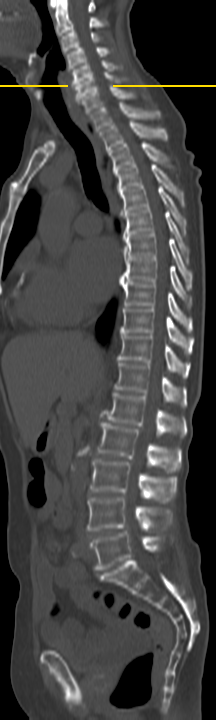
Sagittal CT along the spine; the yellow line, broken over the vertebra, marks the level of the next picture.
The slice is at C6.
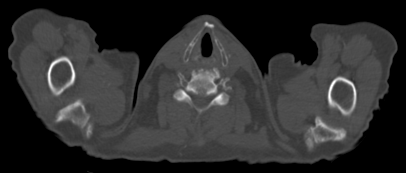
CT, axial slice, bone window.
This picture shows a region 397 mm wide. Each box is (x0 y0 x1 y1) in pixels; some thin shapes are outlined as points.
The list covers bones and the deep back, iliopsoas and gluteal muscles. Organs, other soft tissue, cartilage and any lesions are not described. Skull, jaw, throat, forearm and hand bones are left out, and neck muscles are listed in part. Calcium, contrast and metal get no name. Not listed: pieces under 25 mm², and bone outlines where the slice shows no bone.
[{"structure": "C6", "location": "(185 69 230 94) and (177 73 185 86) and (213 102 225 104) and (177 98 188 101)"}, {"structure": "part of C7", "location": "(211 92 228 103) and (174 89 190 100)"}, {"structure": "left clavicle", "location": "(306 128 312 146)"}, {"structure": "right clavicle", "location": "(87 125 90 134)"}, {"structure": "left humerus", "location": "(328 75 356 115)"}, {"structure": "right humerus", "location": "(47 55 75 95)"}, {"structure": "left scapula", "location": "(312 117 345 142)"}, {"structure": "right scapula", "location": "(56 100 87 126)"}, {"structure": "left paraspinal muscles (part)", "location": "(205 109 230 135)"}, {"structure": "right paraspinal muscles (part)", "location": "(166 105 190 132)"}]